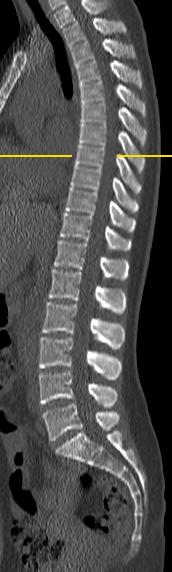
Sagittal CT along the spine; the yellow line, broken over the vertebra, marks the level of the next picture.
The line runs through the body of T8.
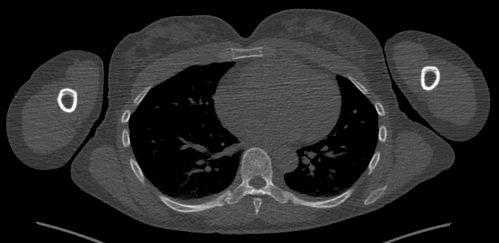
Axial CT, bone window.
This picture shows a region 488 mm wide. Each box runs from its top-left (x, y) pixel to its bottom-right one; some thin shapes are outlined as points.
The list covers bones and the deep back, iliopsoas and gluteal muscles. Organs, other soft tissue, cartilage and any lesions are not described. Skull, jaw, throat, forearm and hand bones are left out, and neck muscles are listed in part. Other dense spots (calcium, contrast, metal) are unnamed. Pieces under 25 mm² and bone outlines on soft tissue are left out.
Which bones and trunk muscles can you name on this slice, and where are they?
Part of T7 at (252, 197) to (261, 211). T8 vertebra: (228, 148) to (285, 204). The left 4th rib is at (349, 77) to (367, 94). Left 5th rib: (376, 103) to (384, 114). Left 6th rib: (379, 126) to (385, 142). Left 7th rib: (368, 152) to (379, 174). The left 8th rib is at outline (282, 188) (312, 202) (324, 202) (345, 192) (350, 191) (350, 193) (344, 201) (332, 207) (311, 207) (296, 204) (289, 199). The right 4th rib is at (134, 88) to (148, 104). The right 5th rib is at (122, 111) to (128, 122). Right 6th rib at (122, 131) to (128, 147). Right 7th rib at (131, 160) to (144, 184). The right 8th rib is at outline (238, 177) (237, 183) (222, 205) (204, 210) (174, 210) (160, 197) (180, 205) (204, 205) (233, 186). The sternum is at (230, 47) to (263, 58). The left humerus is at (420, 65) to (440, 90). The right humerus is at (57, 87) to (77, 112). The left scapula is at (365, 186) to (385, 203). Left deep back muscles: (262, 198) to (301, 219). The right deep back muscles are at (217, 198) to (253, 219).